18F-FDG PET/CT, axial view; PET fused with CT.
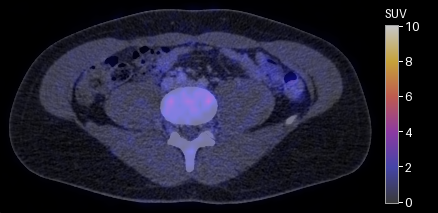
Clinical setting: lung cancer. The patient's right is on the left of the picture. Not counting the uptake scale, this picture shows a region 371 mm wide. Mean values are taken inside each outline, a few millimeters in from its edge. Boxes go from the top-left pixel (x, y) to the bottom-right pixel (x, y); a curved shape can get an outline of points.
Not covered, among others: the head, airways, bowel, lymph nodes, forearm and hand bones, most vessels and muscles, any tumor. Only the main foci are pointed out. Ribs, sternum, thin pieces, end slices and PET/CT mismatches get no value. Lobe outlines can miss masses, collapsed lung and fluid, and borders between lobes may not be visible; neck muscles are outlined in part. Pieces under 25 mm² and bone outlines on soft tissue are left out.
Abdomen.
Structures:
Left common iliac artery: (199, 76) to (209, 86)
Right common iliac artery: (177, 73) to (187, 81)
Left common iliac vein: (182, 79) to (196, 84)
Right common iliac vein: (164, 78) to (173, 88)
Left paraspinal muscles: (197, 136) to (264, 181); mean SUV 0.6
Right paraspinal muscles: (117, 138) to (183, 183); mean SUV 0.7
Left psoas muscle: (216, 79) to (270, 124); mean SUV 0.7
Right psoas muscle: (105, 82) to (159, 124); mean SUV 0.7
Left iliac bone: (285, 115) to (295, 124)
Vertebra: (160, 87) to (216, 123) and outline (174, 133) (187, 142) (192, 142) (202, 133) (213, 141) (212, 145) (202, 145) (195, 150) (190, 171) (187, 169) (184, 150) (168, 143); mean SUV 2.0